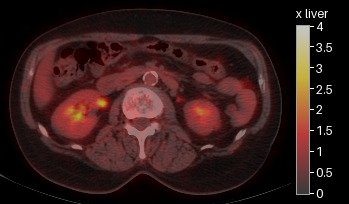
FDG PET/CT, axial view; fused image.
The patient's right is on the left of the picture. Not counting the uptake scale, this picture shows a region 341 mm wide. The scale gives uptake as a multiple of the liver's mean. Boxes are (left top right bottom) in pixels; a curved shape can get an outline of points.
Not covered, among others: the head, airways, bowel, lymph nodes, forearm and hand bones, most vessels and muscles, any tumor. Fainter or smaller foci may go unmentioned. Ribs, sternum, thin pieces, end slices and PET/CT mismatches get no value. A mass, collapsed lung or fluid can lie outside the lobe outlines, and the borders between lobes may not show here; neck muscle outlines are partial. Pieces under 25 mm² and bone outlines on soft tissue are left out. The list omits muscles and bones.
The slice passes through the abdomen.
Outlined structures:
Left kidney: (183 99 219 134); about 1.3 x liver
Right kidney: (51 89 98 138); about 1.2 x liver
Liver: (33 51 54 109); here 0.9 times the whole liver's mean
Aorta: (142 71 157 84)
IVC: (118 80 130 88)
Increased uptake in or close to the left kidney lies at (197 109 202 113); up to 2.1 x liver. Increased uptake in or close to the right kidney lies at (68 108 83 120) and (97 99 106 106); brightest of these: up to 3.3 x liver.